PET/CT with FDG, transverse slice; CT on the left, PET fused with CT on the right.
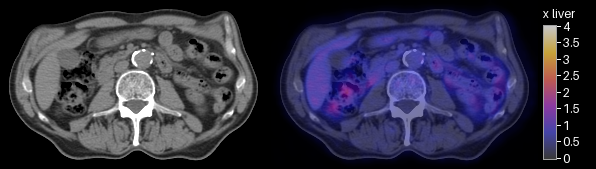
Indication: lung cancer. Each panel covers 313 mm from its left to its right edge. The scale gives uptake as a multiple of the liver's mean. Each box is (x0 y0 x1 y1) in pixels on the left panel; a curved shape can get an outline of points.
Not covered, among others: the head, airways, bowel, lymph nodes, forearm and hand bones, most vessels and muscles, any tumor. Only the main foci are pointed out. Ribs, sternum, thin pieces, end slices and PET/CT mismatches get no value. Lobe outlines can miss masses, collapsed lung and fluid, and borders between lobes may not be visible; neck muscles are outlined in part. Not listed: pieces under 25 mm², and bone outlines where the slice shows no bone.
Abdominal level.
Anatomy and uptake:
- Gallbladder: (57 48 77 68); mean uptake 0.4 times the liver's
- Left kidney: (197 107 204 111)
- Liver: outline 80,30 88,35 84,41 71,49 63,47 56,52 59,90 50,105 43,109 37,102 35,93 37,66 58,42; here 0.9 times the whole liver's mean
- Stomach: (99 29 153 45)
- Aorta: (132 50 152 68); mean uptake 0.7 times the liver's
- Inferior vena cava: (114 61 127 72)
- Left deep back muscles: (142 117 191 151); mean uptake 0.4 times the liver's
- Right deep back muscles: (80 119 131 151); mean uptake 0.4 times the liver's
- Left psoas: (157 79 181 107); mean uptake 0.4 times the liver's
- Right psoas: (91 81 111 109); mean uptake 0.4 times the liver's
- Vertebra: outline 129,71 146,73 153,82 152,100 161,107 179,113 175,115 152,109 150,115 138,121 136,145 134,124 130,117 121,116 117,109 94,115 108,111 119,103 116,85 119,78; mean uptake 0.8 times the liver's
- Left rib: (224 111 232 118)